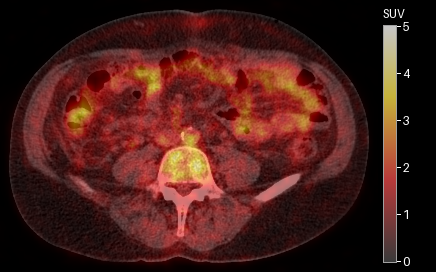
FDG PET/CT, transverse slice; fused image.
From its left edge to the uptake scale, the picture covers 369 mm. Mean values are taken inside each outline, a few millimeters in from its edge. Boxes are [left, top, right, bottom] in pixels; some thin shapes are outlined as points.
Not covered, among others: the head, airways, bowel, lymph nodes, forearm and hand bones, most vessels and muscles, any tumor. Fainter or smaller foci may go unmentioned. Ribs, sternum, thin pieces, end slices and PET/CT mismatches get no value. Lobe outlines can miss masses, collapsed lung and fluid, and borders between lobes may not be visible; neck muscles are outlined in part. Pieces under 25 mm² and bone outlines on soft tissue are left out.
Lower abdomen, at the iliac crests.
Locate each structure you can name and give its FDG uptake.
Anatomy and uptake:
Aorta: [181, 127, 200, 144]; SUVmean 2.7
Inferior vena cava: [155, 130, 178, 146]; SUVmean 2.0
Left deep back muscles: [189, 201, 249, 247]; SUVmean 1.1
Right deep back muscles: [112, 201, 175, 244]; SUVmean 0.9
Left psoas: [218, 147, 257, 186]; SUVmean 1.1
Right psoas: [113, 147, 155, 183]; SUVmean 1.2
Left ilium: outline 296,173 300,173 299,180 282,192 260,203 253,200 276,182
Right ilium: [70, 176, 95, 193]
Vertebra: [149, 147, 223, 235]; SUVmean 2.9